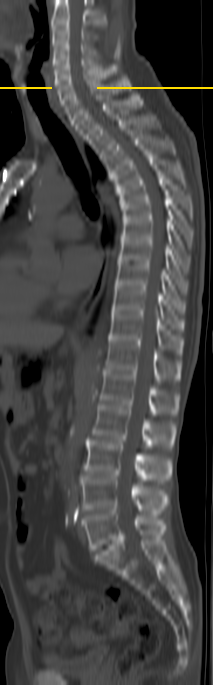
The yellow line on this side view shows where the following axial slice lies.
The slice is at C6.
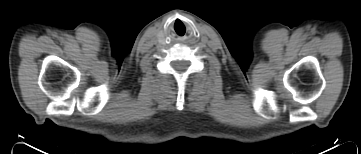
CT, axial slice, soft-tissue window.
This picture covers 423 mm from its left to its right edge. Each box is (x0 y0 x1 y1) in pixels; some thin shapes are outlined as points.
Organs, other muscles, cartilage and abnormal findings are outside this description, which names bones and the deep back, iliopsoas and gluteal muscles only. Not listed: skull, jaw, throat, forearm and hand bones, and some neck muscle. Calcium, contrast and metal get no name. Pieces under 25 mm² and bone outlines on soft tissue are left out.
[{"structure": "C6 vertebra", "location": "(154 46 204 83)"}, {"structure": "part of C7", "location": "(176 78 184 108)"}, {"structure": "left clavicle", "location": "(254 90 277 115)"}, {"structure": "right clavicle", "location": "(77 85 107 113)"}, {"structure": "left humerus", "location": "(283 56 324 103)"}, {"structure": "right humerus", "location": "(38 55 79 100)"}, {"structure": "left scapula", "location": "(290 104 315 120)"}, {"structure": "right scapula", "location": "(47 93 76 113)"}, {"structure": "left deep back muscles (part)", "location": "(188 82 207 107)"}, {"structure": "right deep back muscles (part)", "location": "(151 80 173 104)"}]